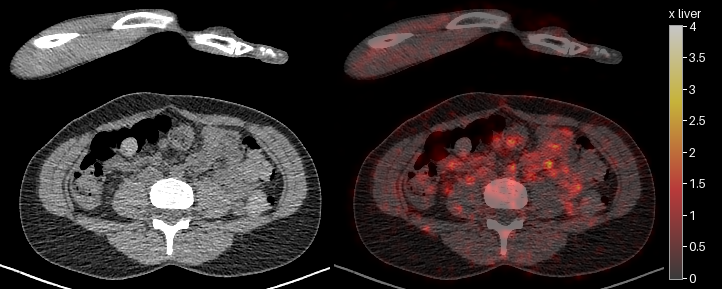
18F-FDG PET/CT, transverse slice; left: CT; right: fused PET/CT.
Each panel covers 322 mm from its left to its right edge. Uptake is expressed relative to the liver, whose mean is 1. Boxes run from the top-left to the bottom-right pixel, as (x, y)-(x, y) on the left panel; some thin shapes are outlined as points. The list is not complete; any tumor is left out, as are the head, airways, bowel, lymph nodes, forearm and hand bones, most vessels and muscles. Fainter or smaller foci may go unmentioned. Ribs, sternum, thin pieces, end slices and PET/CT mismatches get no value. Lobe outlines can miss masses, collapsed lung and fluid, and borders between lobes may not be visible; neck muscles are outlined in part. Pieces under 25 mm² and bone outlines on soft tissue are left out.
Abdominal level.
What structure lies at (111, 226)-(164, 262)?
Right deep back muscles, mean uptake 0.2 times the liver's.
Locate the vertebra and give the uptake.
At (150, 178)-(192, 208) and outline (154, 220) (163, 221) (168, 226) (187, 220) (187, 227) (179, 228) (173, 234) (170, 253) (167, 253) (167, 235) (161, 228) (154, 227); mean uptake 0.7 times the liver's.
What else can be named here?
Right psoas: (113, 177)-(149, 214); mean uptake 0.3 times the liver's
Left deep back muscles: (176, 225)-(229, 262); mean uptake 0.2 times the liver's
Left psoas: (194, 180)-(229, 216); mean uptake 0.2 times the liver's